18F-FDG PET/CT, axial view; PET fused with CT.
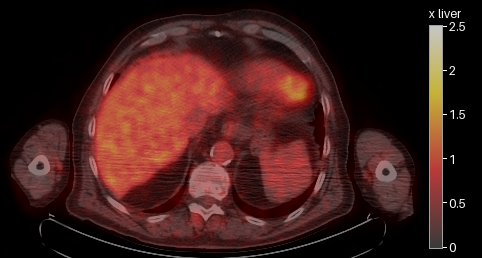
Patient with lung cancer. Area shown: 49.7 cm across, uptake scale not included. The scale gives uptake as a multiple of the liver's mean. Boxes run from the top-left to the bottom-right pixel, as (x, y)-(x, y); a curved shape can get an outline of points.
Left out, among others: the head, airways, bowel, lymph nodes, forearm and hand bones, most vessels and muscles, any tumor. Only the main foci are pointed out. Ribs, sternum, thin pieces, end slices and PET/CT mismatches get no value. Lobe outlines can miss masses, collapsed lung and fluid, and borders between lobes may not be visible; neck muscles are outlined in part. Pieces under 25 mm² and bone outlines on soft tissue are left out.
Lower chest and upper abdomen.
Structures:
Liver: (96, 56)-(224, 197); here 1.0 times the whole liver's mean
Left lower lobe: outline (312, 185) (305, 201) (296, 208) (283, 215) (270, 217) (245, 212) (236, 203) (233, 193) (244, 204) (261, 211) (269, 211) (298, 198) and (315, 125)-(324, 144)
Right lower lobe: (155, 188)-(183, 212)
Spleen: (258, 140)-(311, 201); mean uptake 0.7 times the liver's
Stomach: (244, 127)-(271, 149)
Myocardium: (266, 78)-(305, 110)
Right ventricle: (233, 60)-(288, 92)
Aorta: (211, 141)-(233, 163); mean uptake 0.7 times the liver's
Inferior vena cava: (184, 115)-(206, 137); mean uptake 0.8 times the liver's
Left deep back muscles: (209, 217)-(255, 237); mean uptake 0.3 times the liver's
Right deep back muscles: (152, 215)-(201, 235); mean uptake 0.3 times the liver's
Left humerus: (376, 160)-(395, 181); mean uptake 0.2 times the liver's
Right humerus: (29, 155)-(49, 175); mean uptake 0.2 times the liver's
Vertebra: (189, 164)-(228, 199) and (189, 205)-(222, 219)
Right ribs: (103, 74)-(112, 93) and (89, 118)-(94, 135) and (89, 157)-(96, 176) and (107, 197)-(127, 213) and (147, 216)-(166, 222)
Left ribs: (321, 95)-(328, 115) and (324, 137)-(329, 155) and (314, 173)-(324, 191) and (285, 208)-(303, 221) and (246, 217)-(265, 225)